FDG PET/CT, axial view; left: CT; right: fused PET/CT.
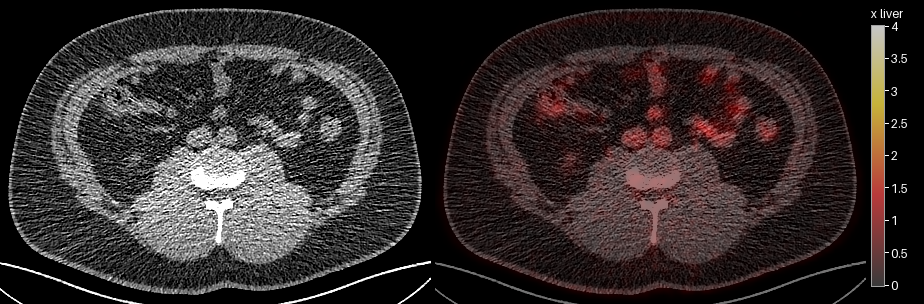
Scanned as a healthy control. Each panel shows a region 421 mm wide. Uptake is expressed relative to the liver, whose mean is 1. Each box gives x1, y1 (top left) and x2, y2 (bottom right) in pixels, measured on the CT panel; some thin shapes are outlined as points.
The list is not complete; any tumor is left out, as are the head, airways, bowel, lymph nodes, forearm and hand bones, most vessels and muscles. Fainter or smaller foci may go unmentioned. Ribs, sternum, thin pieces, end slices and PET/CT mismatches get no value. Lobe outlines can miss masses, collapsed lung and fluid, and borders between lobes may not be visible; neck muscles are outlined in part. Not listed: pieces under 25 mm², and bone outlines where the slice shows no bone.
The slice passes through the abdomen.
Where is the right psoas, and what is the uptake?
At x1=152 y1=149 x2=191 y2=200; mean uptake 0.2 times the liver's.
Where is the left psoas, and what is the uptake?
At x1=243 y1=144 x2=282 y2=192; mean uptake 0.2 times the liver's.
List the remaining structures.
Right deep back muscles: x1=140 y1=210 x2=214 y2=257; mean uptake 0.2 times the liver's
Left deep back muscles: x1=226 y1=204 x2=302 y2=260; mean uptake 0.2 times the liver's
Aorta: x1=218 y1=126 x2=237 y2=144; mean uptake 0.8 times the liver's
Vertebra: x1=192 y1=169 x2=244 y2=189 and outline 225,199 231,201 231,206 222,210 221,240 217,242 215,238 217,237 218,215 214,209 206,206 206,201 221,204
Inferior vena cava: x1=186 y1=126 x2=212 y2=145; mean uptake 0.8 times the liver's
Right kidney: x1=126 y1=151 x2=142 y2=171